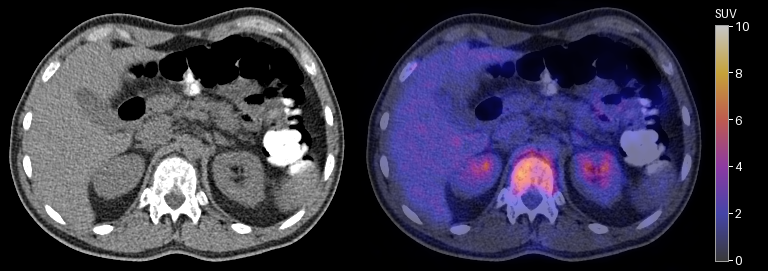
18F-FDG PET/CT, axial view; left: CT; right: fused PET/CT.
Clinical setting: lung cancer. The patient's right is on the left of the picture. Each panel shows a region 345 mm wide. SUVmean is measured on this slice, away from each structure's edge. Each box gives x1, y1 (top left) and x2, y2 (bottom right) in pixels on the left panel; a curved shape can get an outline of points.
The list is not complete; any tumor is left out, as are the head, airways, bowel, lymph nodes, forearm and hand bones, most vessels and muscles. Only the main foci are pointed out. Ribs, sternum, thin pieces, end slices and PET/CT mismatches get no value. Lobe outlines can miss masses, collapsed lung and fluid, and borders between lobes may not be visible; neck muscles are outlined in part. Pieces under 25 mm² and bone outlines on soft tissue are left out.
Abdominal level.
Left adrenal gland: x1=215 y1=134 x2=231 y2=143. The right adrenal gland is at x1=136 y1=143 x2=154 y2=151. Gallbladder, x1=76 y1=89 x2=117 y2=130, SUVmean about 1.6, below the liver. The left kidney is at x1=212 y1=151 x2=265 y2=205, SUVmean about 2.5, above the liver. Right kidney x1=92 y1=154 x2=145 y2=197: SUVmean about 3.0, above the liver. Liver, x1=29 y1=43 x2=165 y2=225, SUVmean about 2.1. Pancreas, x1=152 y1=98 x2=238 y2=133, SUVmean about 1.6, below the liver. Spleen at x1=278 y1=174 x2=315 y2=210. The stomach is at x1=152 y1=97 x2=175 y2=108. The aorta is at x1=183 y1=137 x2=203 y2=157, SUVmean about 2.0, similar to the liver. Inferior vena cava x1=138 y1=126 x2=168 y2=143: SUVmean about 1.8, similar to the liver. Portal and splenic vein at x1=187 y1=112 x2=208 y2=119. Left deep back muscles, x1=181 y1=217 x2=243 y2=248, SUVmean about 0.7. The right deep back muscles are at x1=109 y1=215 x2=169 y2=245, SUVmean about 0.6. Vertebra, x1=150 y1=157 x2=200 y2=222, SUVmean about 1.6 outside the focus. Right ribs: x1=42 y1=63 x2=58 y2=80 and x1=24 y1=112 x2=31 y2=128 and x1=24 y1=155 x2=31 y2=176 and x1=141 y1=189 x2=150 y2=204 and x1=46 y1=205 x2=63 y2=222 and x1=93 y1=226 x2=111 y2=233. Left ribs at x1=307 y1=64 x2=314 y2=73 and x1=326 y1=106 x2=332 y2=123 and x1=326 y1=154 x2=332 y2=177 and x1=197 y1=191 x2=205 y2=203 and x1=281 y1=209 x2=303 y2=227 and x1=232 y1=225 x2=251 y2=233.
On PET there is increased uptake at x1=226 y1=156 x2=252 y2=176, in or next to the left kidney (peak SUV 5.4 in this picture). On PET there is increased uptake at x1=115 y1=160 x2=133 y2=174, in or next to the right kidney (peak SUV 6.2 in this picture).
Focal uptake at the edge of the spine, at x1=155 y1=150 x2=197 y2=193: peak SUV 7.0 in this picture.